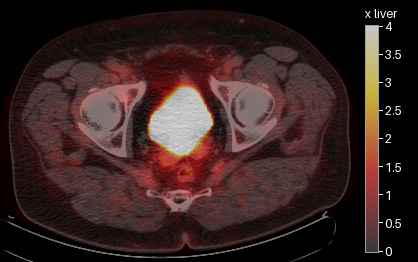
PET/CT with FDG, transverse slice; fused image.
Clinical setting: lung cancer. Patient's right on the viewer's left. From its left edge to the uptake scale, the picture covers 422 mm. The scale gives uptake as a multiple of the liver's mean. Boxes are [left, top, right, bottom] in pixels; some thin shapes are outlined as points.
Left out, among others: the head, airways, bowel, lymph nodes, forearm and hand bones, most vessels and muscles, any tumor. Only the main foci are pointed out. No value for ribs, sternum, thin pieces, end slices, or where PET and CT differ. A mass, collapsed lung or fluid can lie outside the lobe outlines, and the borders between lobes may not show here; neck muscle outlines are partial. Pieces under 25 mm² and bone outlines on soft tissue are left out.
Pelvic level.
Outlined structures:
- Urinary bladder: [152, 81, 212, 138]; peak over 4 x liver, where the scale ends
- Left femoral artery: [231, 56, 242, 66]
- Right femoral artery: [107, 61, 119, 70]
- Left femoral vein: [223, 61, 232, 73]
- Right external iliac or femoral vein: [118, 66, 128, 78]
- Left gluteus maximus: [199, 154, 314, 226]; mean uptake 0.3 times the liver's
- Right gluteus maximus: [51, 165, 155, 230]; mean uptake 0.3 times the liver's
- Left gluteus medius: [285, 95, 326, 152]; mean uptake 0.4 times the liver's
- Right gluteus medius: [27, 107, 72, 163]; mean uptake 0.4 times the liver's
- Left gluteus minimus: [275, 83, 298, 136]; mean uptake 0.3 times the liver's
- Right gluteus minimus: outline 63,114 73,127 91,143 91,146 79,145 63,131 60,125 60,118
- Left iliopsoas: [237, 56, 277, 81]; mean uptake 0.3 times the liver's
- Right iliopsoas: [70, 63, 111, 84]; mean uptake 0.3 times the liver's
- Left ilium, acetabulum and superior pubic ramus: [211, 79, 275, 151]; mean uptake 0.4 times the liver's
- Right ilium, acetabulum and superior pubic ramus: [85, 82, 143, 156]; mean uptake 0.5 times the liver's
- Sacrum: [146, 189, 210, 211]
- Left femur: [235, 86, 274, 126]; mean uptake 0.2 times the liver's
- Right femur: [79, 91, 120, 131]; mean uptake 0.2 times the liver's
Increased uptake in or close to the urinary bladder lies at [148, 85, 212, 156]; peak over 4 x liver, where the scale ends.